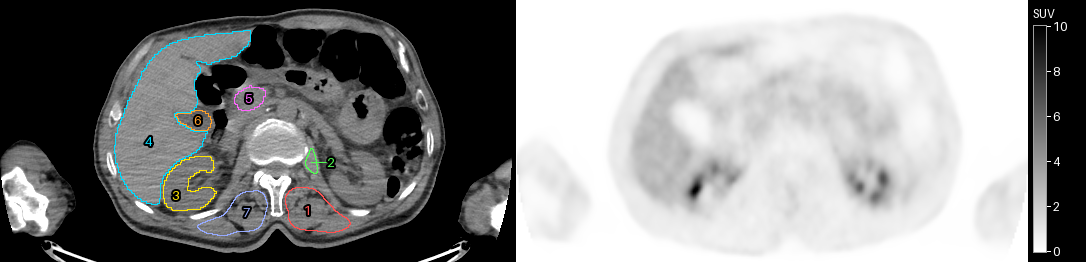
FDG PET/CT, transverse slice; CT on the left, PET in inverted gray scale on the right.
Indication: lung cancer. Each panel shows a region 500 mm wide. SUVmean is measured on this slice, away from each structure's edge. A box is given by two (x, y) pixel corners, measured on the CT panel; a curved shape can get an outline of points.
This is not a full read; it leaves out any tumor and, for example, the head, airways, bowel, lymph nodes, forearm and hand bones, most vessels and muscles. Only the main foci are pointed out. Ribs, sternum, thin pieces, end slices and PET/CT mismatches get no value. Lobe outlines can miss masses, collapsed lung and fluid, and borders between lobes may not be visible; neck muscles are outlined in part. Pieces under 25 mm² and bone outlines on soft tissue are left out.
Abdominal level.
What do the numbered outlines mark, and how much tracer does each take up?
1: left deep back muscles, SUVmean 0.7
2: left psoas
3: right kidney, SUVmean 3.7
4: liver, SUVmean 2.2
5: pancreas, SUVmean 1.8
6: gallbladder, SUVmean 1.3
7: right deep back muscles, SUVmean 0.7
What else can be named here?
Left kidney: (329, 151)-(385, 204); SUVmean 3.5
Stomach: (335, 94)-(384, 141); SUVmean 1.9
Aorta: (277, 99)-(296, 119); SUVmean 2.1
Inferior vena cava: (229, 113)-(248, 129)
Right psoas: (234, 152)-(246, 175)
Left humerus: (491, 205)-(502, 220)
Right humerus: (3, 167)-(47, 230); SUVmean 0.3
Vertebrae (parts of two levels): (257, 119)-(291, 130) and (280, 157)-(300, 164) and (254, 171)-(261, 182) and (260, 175)-(290, 216); SUVmean 1.4
Right ribs: (109, 111)-(119, 123) and (107, 153)-(115, 175) and (136, 202)-(151, 212) and (191, 210)-(217, 218)
Left ribs: (427, 131)-(433, 154) and (400, 184)-(414, 198) and (351, 211)-(368, 215)
On PET there is increased uptake at (332, 174)-(348, 193) and (354, 170)-(372, 203), in or next to the left kidney (highest among them: peak SUV 6.8 in this picture). Increased uptake in or close to the right kidney lies at (170, 173)-(189, 201), (194, 163)-(204, 175) and (211, 175)-(219, 182); highest among them: peak above SUV 10, the top of the scale.